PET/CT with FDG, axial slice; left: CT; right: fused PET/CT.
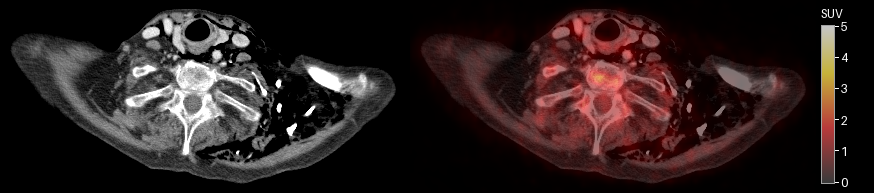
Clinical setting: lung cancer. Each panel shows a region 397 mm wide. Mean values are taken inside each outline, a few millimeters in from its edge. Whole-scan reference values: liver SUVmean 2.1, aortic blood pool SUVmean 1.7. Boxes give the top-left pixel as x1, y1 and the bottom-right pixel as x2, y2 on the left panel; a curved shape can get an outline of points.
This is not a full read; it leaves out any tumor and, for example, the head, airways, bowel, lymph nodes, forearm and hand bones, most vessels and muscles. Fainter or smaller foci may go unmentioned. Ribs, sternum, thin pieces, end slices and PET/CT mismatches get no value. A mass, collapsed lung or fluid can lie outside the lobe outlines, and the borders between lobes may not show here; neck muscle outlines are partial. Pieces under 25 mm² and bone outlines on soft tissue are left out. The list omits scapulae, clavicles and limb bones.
Level of the thoracic inlet.
[{"structure": "left deep back muscles", "location": "x1=194 y1=121 x2=224 y2=146", "uptake": "SUVmean about 0.9"}, {"structure": "right deep back muscles", "location": "x1=150 y1=113 x2=182 y2=145", "uptake": "SUVmean about 0.9"}, {"structure": "vertebrae (parts of two levels)", "location": "x1=176 y1=62 x2=213 y2=91 and outline 176,90 187,92 182,98 182,106 190,115 202,108 202,95 210,95 224,113 199,122 190,135 187,154 182,152 185,126 179,116 167,108 156,109 169,101", "uptake": "SUVmean about 1.7"}, {"structure": "right ribs", "location": "x1=133 y1=66 x2=153 y2=77 and outline 169,85 173,85 169,93 148,98 142,105 134,106 126,103 126,99 131,96 159,91"}, {"structure": "left ribs", "location": "x1=236 y1=79 x2=253 y2=91 and x1=222 y1=95 x2=258 y2=120"}]